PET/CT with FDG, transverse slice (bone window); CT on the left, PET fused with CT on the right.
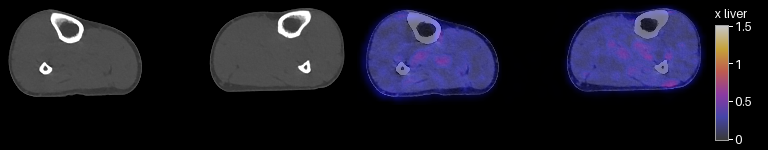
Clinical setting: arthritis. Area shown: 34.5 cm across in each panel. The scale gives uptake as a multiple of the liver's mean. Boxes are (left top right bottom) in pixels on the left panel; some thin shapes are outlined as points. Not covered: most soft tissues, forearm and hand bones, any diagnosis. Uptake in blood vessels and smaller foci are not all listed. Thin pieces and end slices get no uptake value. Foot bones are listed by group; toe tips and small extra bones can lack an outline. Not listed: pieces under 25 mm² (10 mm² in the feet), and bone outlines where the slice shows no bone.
The slice passes through the lower legs.
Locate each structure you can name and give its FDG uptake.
Anatomy and uptake:
Left fibula: (298 60 311 73)
Right fibula: (38 61 51 74)
Left tibia: (278 9 311 37); mean uptake 0.1 times the liver's
Right tibia: (49 11 83 44); mean uptake 0.1 times the liver's